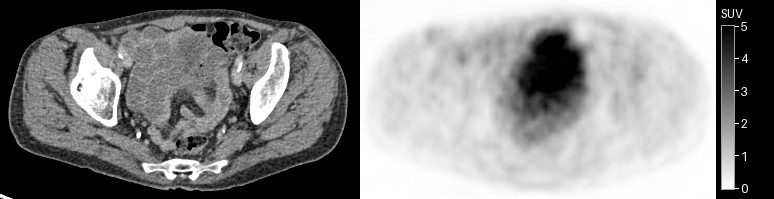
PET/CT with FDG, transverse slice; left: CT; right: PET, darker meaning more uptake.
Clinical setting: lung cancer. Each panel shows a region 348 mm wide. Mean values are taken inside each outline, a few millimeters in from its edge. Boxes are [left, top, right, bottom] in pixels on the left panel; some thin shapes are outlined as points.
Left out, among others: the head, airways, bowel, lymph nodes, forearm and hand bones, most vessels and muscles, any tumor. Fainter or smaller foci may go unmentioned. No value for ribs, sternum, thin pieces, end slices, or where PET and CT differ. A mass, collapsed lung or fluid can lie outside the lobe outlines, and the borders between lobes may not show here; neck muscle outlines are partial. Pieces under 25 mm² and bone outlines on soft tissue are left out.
Pelvic level.
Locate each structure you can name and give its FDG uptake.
[{"structure": "urinary bladder", "location": "[166, 39, 206, 69] and [150, 74, 180, 88]", "uptake": "peak over SUV 5, where the scale ends"}, {"structure": "left external iliac artery", "location": "[235, 55, 242, 70]"}, {"structure": "right external iliac or femoral artery", "location": "[117, 46, 125, 57]"}, {"structure": "left external iliac vein", "location": "[231, 66, 241, 84]"}, {"structure": "right external iliac or femoral vein", "location": "[123, 54, 131, 67]"}, {"structure": "left gluteus maximus", "location": "outline 315,118 321,120 321,133 310,144 242,170 229,171 238,158 263,143 301,131", "uptake": "SUVmean about 0.7"}, {"structure": "right gluteus maximus", "location": "outline 26,103 51,128 90,138 124,152 141,171 131,173 100,157 41,141 26,124", "uptake": "SUVmean about 0.7"}, {"structure": "left gluteus medius", "location": "outline 314,49 327,58 333,72 333,91 327,107 308,124 278,136 263,136 265,129 294,105 312,84 314,77 309,71 309,55", "uptake": "SUVmean about 0.8"}, {"structure": "right gluteus medius", "location": "[26, 52, 68, 127] and [81, 128, 91, 134]", "uptake": "SUVmean about 0.8"}, {"structure": "left gluteus minimus", "location": "outline 302,46 310,49 307,82 287,108 274,116 275,108 291,84 295,49", "uptake": "SUVmean about 0.8"}, {"structure": "right gluteus minimus", "location": "outline 57,54 62,55 62,71 68,90 87,117 72,113 51,85 49,71", "uptake": "SUVmean about 0.8"}, {"structure": "left iliopsoas", "location": "[243, 31, 287, 82]", "uptake": "SUVmean about 1.2"}, {"structure": "right iliopsoas", "location": "[74, 32, 117, 70]", "uptake": "SUVmean about 1.4"}, {"structure": "left ilium", "location": "[251, 43, 288, 124]", "uptake": "SUVmean about 1.3"}, {"structure": "right ilium and acetabulum", "location": "[71, 48, 121, 125]", "uptake": "SUVmean about 0.9"}, {"structure": "sacrum", "location": "[143, 160, 227, 179]", "uptake": "SUVmean about 0.8"}]
On PET there is increased uptake at [159, 33, 222, 109], in or next to the urinary bladder (peak over SUV 5, where the scale ends).